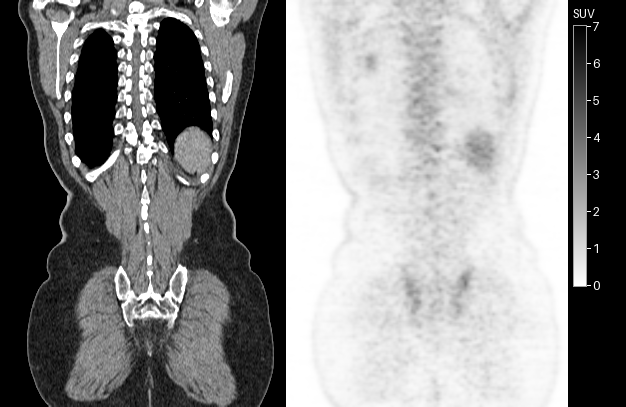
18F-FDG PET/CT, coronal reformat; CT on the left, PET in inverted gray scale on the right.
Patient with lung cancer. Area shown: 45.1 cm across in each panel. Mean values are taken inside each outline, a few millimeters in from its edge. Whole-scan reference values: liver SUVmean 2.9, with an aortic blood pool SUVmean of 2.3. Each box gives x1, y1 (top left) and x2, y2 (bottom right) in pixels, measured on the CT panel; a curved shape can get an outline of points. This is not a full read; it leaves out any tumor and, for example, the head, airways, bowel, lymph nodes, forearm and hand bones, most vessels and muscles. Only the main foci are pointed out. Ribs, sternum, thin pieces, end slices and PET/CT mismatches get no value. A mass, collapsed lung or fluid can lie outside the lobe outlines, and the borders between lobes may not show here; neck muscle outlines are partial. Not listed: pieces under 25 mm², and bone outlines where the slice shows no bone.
The plane lies in the back part of the trunk.
The left lower lobe is at x1=154 y1=51 x2=211 y2=147, SUVmean 0.8, well below the liver. The right lower lobe is at x1=72 y1=60 x2=116 y2=164, SUVmean 0.6, well below the liver. Left upper lobe, x1=156 y1=19 x2=199 y2=53, SUVmean 0.6, well below the liver. Right upper lobe, x1=78 y1=30 x2=115 y2=68, SUVmean 0.8, well below the liver. The spleen is at x1=175 y1=128 x2=211 y2=173, SUVmean 2.4, below the liver. Left deep back muscles, x1=147 y1=158 x2=189 y2=292 and x1=142 y1=0 x2=153 y2=7, SUVmean 1.0. Right deep back muscles, x1=95 y1=156 x2=146 y2=293 and x1=112 y1=0 x2=128 y2=20, SUVmean 1.0. Left gluteus maximus x1=167 y1=270 x2=226 y2=402: SUVmean 0.7. The right gluteus maximus is at x1=72 y1=266 x2=131 y2=397, SUVmean 0.8. Left ilium x1=168 y1=264 x2=186 y2=301: SUVmean 2.4. Right ilium x1=114 y1=266 x2=129 y2=297: SUVmean 2.1. Sacrum x1=122 y1=283 x2=177 y2=327: SUVmean 1.7. Right clavicle at x1=51 y1=0 x2=78 y2=7. Left humerus x1=209 y1=0 x2=240 y2=16: SUVmean 0.7. The left scapula is at x1=209 y1=6 x2=228 y2=25 and x1=222 y1=71 x2=232 y2=102 and x1=195 y1=0 x2=202 y2=7, SUVmean 1.3. The right scapula is at outline 52,21 59,21 60,23 67,21 66,29 62,32 58,45 59,97 56,95 57,36 52,27 and x1=33 y1=0 x2=50 y2=10 and x1=70 y1=11 x2=72 y2=18, SUVmean 1.2. Vertebrae (parts of 16 levels), x1=128 y1=2 x2=142 y2=12 and x1=126 y1=8 x2=158 y2=25 and x1=114 y1=21 x2=133 y2=37 and x1=138 y1=24 x2=151 y2=35 and x1=122 y1=36 x2=132 y2=44 and x1=140 y1=36 x2=146 y2=46 and x1=126 y1=49 x2=130 y2=59 and x1=140 y1=51 x2=143 y2=61 and x1=126 y1=66 x2=130 y2=76 and x1=140 y1=66 x2=143 y2=78 and x1=126 y1=79 x2=130 y2=91 and x1=139 y1=81 x2=143 y2=91 and x1=140 y1=94 x2=143 y2=104 and x1=126 y1=96 x2=130 y2=104 and x1=142 y1=107 x2=145 y2=115 and x1=126 y1=109 x2=130 y2=117 and x1=142 y1=120 x2=151 y2=136 and x1=122 y1=124 x2=136 y2=145 and x1=146 y1=137 x2=152 y2=143 and x1=137 y1=143 x2=158 y2=164 and x1=125 y1=148 x2=130 y2=155 and x1=152 y1=159 x2=155 y2=164 and x1=142 y1=171 x2=145 y2=183 and x1=140 y1=186 x2=148 y2=202 and x1=142 y1=204 x2=146 y2=218 and x1=144 y1=223 x2=147 y2=230 and x1=147 y1=255 x2=151 y2=263, SUVmean 1.8. Right ribs at x1=81 y1=21 x2=114 y2=33 and x1=113 y1=36 x2=120 y2=42 and x1=74 y1=39 x2=82 y2=48 and x1=118 y1=49 x2=124 y2=57 and x1=70 y1=54 x2=77 y2=65 and x1=118 y1=62 x2=125 y2=70 and x1=67 y1=73 x2=72 y2=82 and x1=118 y1=75 x2=124 y2=85 and x1=118 y1=90 x2=124 y2=102 and x1=65 y1=92 x2=69 y2=100 and x1=116 y1=105 x2=125 y2=117 and x1=65 y1=113 x2=69 y2=123 and x1=115 y1=124 x2=122 y2=134 and x1=65 y1=133 x2=72 y2=143 and outline 113,152 117,152 113,162 107,166 105,170 98,173 92,181 87,179 86,174 100,169 and x1=72 y1=156 x2=80 y2=166. The left ribs are at outline 161,8 166,9 167,11 174,11 175,13 182,13 190,23 184,22 174,16 159,14 159,9 and x1=153 y1=23 x2=158 y2=29 and x1=194 y1=30 x2=200 y2=38 and x1=148 y1=38 x2=154 y2=44 and x1=201 y1=47 x2=207 y2=55 and x1=146 y1=49 x2=152 y2=59 and x1=204 y1=62 x2=210 y2=70 and x1=145 y1=64 x2=151 y2=74 and x1=144 y1=75 x2=150 y2=85 and x1=206 y1=77 x2=212 y2=87 and x1=145 y1=90 x2=150 y2=100 and x1=209 y1=92 x2=214 y2=102 and x1=146 y1=103 x2=153 y2=113 and x1=211 y1=109 x2=216 y2=117 and x1=151 y1=120 x2=159 y2=128 and x1=212 y1=129 x2=218 y2=140 and x1=159 y1=143 x2=166 y2=153 and x1=212 y1=154 x2=217 y2=162 and x1=201 y1=174 x2=207 y2=183 and x1=179 y1=178 x2=186 y2=183.